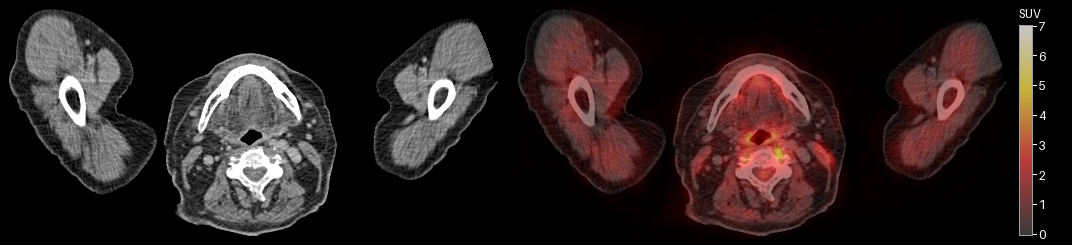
18F-FDG PET/CT, axial view; CT on the left, PET fused with CT on the right.
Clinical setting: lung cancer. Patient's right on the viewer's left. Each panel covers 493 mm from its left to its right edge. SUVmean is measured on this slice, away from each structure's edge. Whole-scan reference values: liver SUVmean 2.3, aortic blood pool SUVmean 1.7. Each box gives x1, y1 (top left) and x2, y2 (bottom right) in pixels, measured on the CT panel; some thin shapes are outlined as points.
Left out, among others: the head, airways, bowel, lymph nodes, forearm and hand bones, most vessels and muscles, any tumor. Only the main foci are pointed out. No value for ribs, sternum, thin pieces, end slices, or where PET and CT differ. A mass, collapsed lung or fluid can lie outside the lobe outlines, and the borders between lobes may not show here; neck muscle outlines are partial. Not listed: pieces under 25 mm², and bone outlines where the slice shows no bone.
Level of the middle cervical spine.
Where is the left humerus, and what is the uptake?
At x1=428 y1=78 x2=455 y2=120; mean SUV 1.4.
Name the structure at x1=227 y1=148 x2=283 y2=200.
Cervical vertebra, mean SUV 1.8.
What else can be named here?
Right humerus: x1=59 y1=75 x2=85 y2=126; mean SUV 1.0
There is a focus of increased uptake at the level of the middle of the neck, left of the midline, next to the spine (SUV up to 5.1 here), at x1=264 y1=145 x2=276 y2=161. A focus of increased uptake lies at the level of the middle of the neck, right of the midline, in front of the spine, at x1=236 y1=133 x2=243 y2=146; SUV up to 3.7 here. A focus of increased uptake lies at the level of the middle of the neck, left of the midline, in front of the spine, at x1=263 y1=131 x2=268 y2=137; SUV up to 3.6 here. Uptake next to a vertebra can come from degenerative change or muscle, though infection, inflammation or a tumor can look alike.